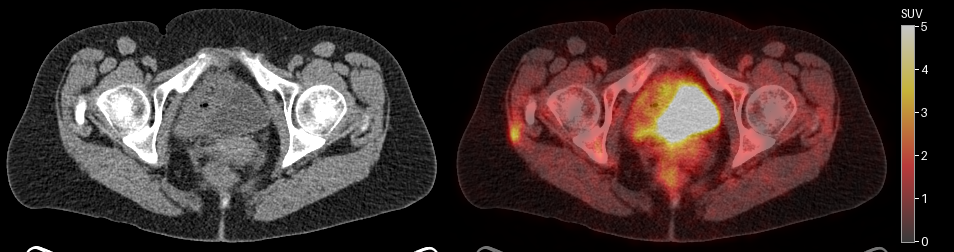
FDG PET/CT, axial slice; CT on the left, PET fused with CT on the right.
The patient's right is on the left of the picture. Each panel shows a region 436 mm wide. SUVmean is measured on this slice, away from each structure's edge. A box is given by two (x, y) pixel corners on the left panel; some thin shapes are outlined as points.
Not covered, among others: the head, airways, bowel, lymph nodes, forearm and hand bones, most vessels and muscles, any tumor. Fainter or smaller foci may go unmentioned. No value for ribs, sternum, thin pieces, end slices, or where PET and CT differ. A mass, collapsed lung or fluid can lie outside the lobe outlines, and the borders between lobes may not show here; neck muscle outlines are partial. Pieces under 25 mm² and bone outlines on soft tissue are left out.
Pelvis.
Anatomy and uptake:
- Urinary bladder: (194, 72)-(268, 131); peak above SUV 5, the top of the scale
- Left femoral artery: (293, 55)-(302, 65)
- Right femoral artery: (142, 56)-(151, 65)
- Left femoral vein: (287, 61)-(295, 70)
- Right femoral vein: (150, 61)-(156, 68)
- Left gluteus maximus: (250, 141)-(378, 219); SUVmean 0.7
- Right gluteus maximus: outline (65, 134) (118, 152) (142, 171) (194, 201) (194, 208) (170, 214) (139, 204) (87, 173) (65, 148); SUVmean 0.8
- Left gluteus medius: (359, 134)-(371, 143)
- Right gluteus medius: (62, 80)-(78, 128); SUVmean 1.1
- Left iliopsoas: (302, 58)-(334, 83); SUVmean 1.0
- Right iliopsoas: (113, 60)-(141, 80); SUVmean 1.0
- Left acetabulum, superior pubic ramus and ischium: outline (241, 57) (258, 60) (273, 74) (297, 84) (298, 91) (291, 104) (292, 120) (296, 126) (300, 124) (320, 134) (325, 140) (320, 147) (282, 167) (290, 143) (284, 103) (277, 91) (267, 90) (256, 82); SUVmean 1.5
- Right acetabulum, superior pubic ramus and ischium: outline (201, 54) (211, 55) (214, 60) (188, 90) (173, 90) (165, 98) (155, 135) (157, 160) (147, 162) (124, 142) (124, 137) (127, 132) (152, 122) (155, 89) (188, 68); SUVmean 1.5
- Coccyx or lowest sacrum: (222, 200)-(226, 205)
- Left femur: (296, 84)-(347, 136); SUVmean 0.8
- Right femur: (90, 84)-(149, 134) and (75, 98)-(88, 125); SUVmean 1.0
Increased uptake in or close to the urinary bladder lies at (204, 85)-(268, 143); peak above SUV 5, the top of the scale.